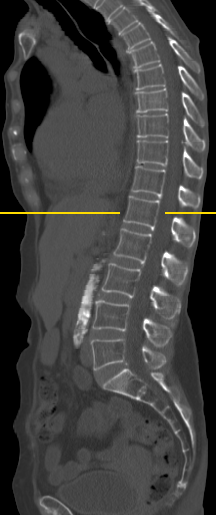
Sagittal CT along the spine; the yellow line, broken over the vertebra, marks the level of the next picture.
Level: L1.
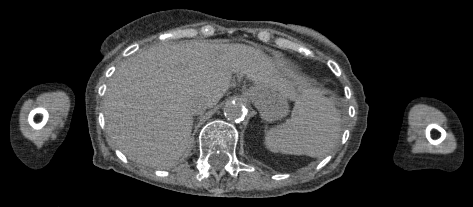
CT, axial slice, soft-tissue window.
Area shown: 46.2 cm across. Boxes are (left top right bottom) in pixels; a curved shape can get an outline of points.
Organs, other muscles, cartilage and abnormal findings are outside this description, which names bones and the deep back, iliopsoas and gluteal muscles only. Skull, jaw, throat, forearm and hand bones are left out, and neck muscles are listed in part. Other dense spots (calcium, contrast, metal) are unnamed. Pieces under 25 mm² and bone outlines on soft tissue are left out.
L1 vertebra: (196 120 253 179). The left 7th rib is at (328 60 339 74). Left 8th rib: (345 87 350 97). Left 9th rib: (350 106 353 116). Left 10th rib: (344 131 349 142). Left 11th rib: (317 157 330 168). Left 12th rib: (273 175 289 179). Right 7th rib at (123 44 138 54). Right 8th rib: (106 67 115 76). Right 9th rib: (99 84 105 94). The right 10th rib is at (99 114 102 126). The right 11th rib is at (116 151 125 162). The right 12th rib is at (156 171 167 176). Left humerus at (425 124 445 144). Right humerus: (28 107 48 129). Left deep back muscles: (225 174 270 190). Right deep back muscles: (174 171 213 190).